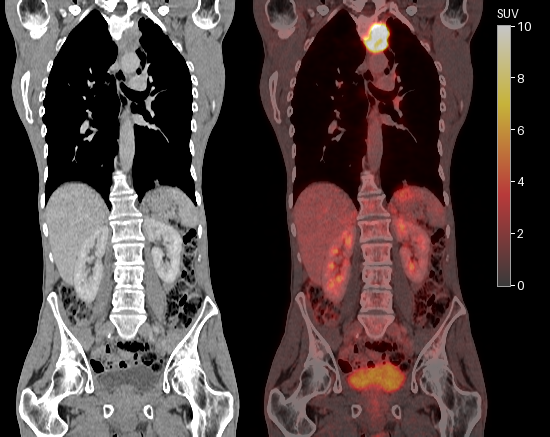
[18F]FDG PET/CT, coronal view; left: CT; right: fused PET/CT.
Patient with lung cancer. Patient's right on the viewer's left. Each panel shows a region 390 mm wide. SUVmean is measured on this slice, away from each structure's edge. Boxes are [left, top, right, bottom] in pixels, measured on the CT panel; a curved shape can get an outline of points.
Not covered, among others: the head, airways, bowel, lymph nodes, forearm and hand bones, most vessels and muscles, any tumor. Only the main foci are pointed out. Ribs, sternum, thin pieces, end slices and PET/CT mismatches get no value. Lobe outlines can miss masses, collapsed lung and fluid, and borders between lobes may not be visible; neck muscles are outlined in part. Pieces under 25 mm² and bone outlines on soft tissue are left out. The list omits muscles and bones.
The plane lies in the middle of the trunk.
[{"structure": "urinary bladder", "location": "[115, 381, 152, 393]", "uptake": "peak SUV 6.2 in this picture"}, {"structure": "left kidney", "location": "[144, 218, 181, 280]", "uptake": "SUVmean 2.8, above the liver"}, {"structure": "right kidney", "location": "[73, 225, 107, 301]", "uptake": "SUVmean 2.9, above the liver"}, {"structure": "liver", "location": "[46, 184, 106, 284]", "uptake": "SUVmean 2.0"}, {"structure": "left lower lobe", "location": "[132, 105, 195, 203]", "uptake": "SUVmean 0.5, well below the liver"}, {"structure": "right lower lobe", "location": "[44, 84, 119, 207]", "uptake": "SUVmean 0.5, well below the liver"}, {"structure": "right middle lobe", "location": "[68, 114, 74, 115]"}, {"structure": "left upper lobe", "location": "[137, 19, 192, 110]", "uptake": "SUVmean 0.5, well below the liver"}, {"structure": "right upper lobe", "location": "[43, 11, 116, 121]", "uptake": "SUVmean 0.4, well below the liver"}, {"structure": "spleen", "location": "[164, 188, 196, 226]", "uptake": "SUVmean 1.6, below the liver"}, {"structure": "stomach", "location": "[144, 189, 172, 209]", "uptake": "SUVmean 2.7; in or next to it: peak SUV 4.2 in this picture"}, {"structure": "aorta", "location": "[120, 122, 134, 172] and [121, 54, 139, 72]", "uptake": "SUVmean 1.4, below the liver"}, {"structure": "left iliac artery", "location": "[151, 324, 158, 331] and [160, 339, 164, 346]"}, {"structure": "left iliac vein", "location": "[138, 323, 150, 337] and [156, 343, 164, 355]", "uptake": "SUVmean 1.5, below the liver"}, {"structure": "right iliac vein", "location": "[96, 321, 112, 342]", "uptake": "SUVmean 1.5, below the liver"}, {"structure": "pulmonary artery", "location": "[129, 77, 145, 91]", "uptake": "SUVmean 1.5, below the liver"}]
Increased uptake in or close to the urinary bladder lies at [101, 362, 155, 391]; peak SUV 6.2 in this picture. On PET there is increased uptake at [151, 223, 155, 232] and [161, 263, 165, 269], in or next to the left kidney (highest among them: peak SUV 4.9 in this picture). Increased uptake in or close to the right kidney lies at [81, 279, 85, 288], [87, 276, 93, 282] and [96, 233, 101, 245]; highest among them: peak SUV 5.0 in this picture.
Focal uptake in the chest, left of the midline, next to the left upper lobe and the spine, at [113, 21, 142, 53]: peak above SUV 10, the top of the scale.